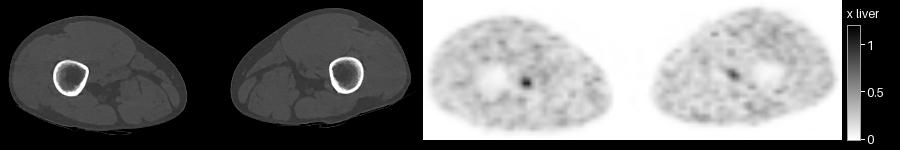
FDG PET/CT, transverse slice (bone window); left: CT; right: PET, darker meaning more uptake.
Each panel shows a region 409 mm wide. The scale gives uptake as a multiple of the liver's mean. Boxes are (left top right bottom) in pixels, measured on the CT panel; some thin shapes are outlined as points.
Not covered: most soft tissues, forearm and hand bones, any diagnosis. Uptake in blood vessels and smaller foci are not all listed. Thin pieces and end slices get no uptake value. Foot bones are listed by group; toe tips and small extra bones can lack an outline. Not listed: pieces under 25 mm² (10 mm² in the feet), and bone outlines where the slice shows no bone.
Thigh level.
On this slice:
Left femur: (329 56 364 93); mean uptake 0.1 times the liver's
Right femur: (52 59 88 96); mean uptake 0.1 times the liver's